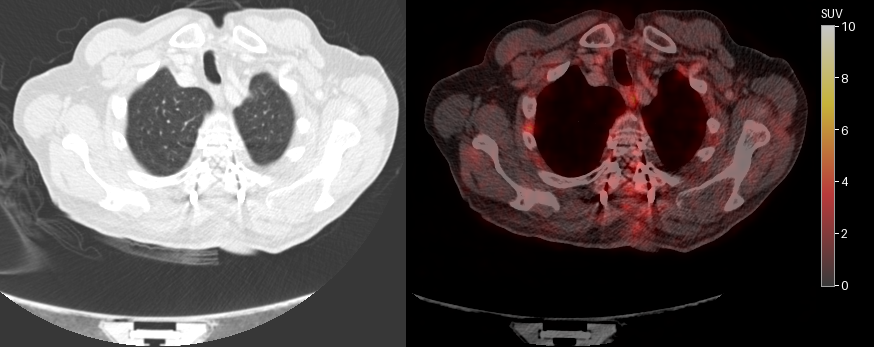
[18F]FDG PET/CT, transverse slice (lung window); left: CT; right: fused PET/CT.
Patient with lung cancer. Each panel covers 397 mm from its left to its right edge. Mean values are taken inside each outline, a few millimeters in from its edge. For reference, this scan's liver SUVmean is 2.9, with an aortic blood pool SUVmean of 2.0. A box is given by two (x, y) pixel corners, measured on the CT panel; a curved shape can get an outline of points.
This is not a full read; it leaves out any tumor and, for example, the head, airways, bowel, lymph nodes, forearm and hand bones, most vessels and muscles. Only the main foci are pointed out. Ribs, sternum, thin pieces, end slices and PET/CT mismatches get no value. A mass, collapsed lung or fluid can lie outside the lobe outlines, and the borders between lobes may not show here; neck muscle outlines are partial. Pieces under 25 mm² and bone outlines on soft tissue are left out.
Level of the thoracic inlet.
| Structure | Location | Uptake |
|---|---|---|
| upper lobe of the left lung | (233, 72)-(295, 166) | mean SUV 0.7, well below the liver |
| upper lobe of the right lung | (126, 67)-(212, 175) | mean SUV 0.5, well below the liver |
| left clavicle | (234, 28)-(266, 53) | mean SUV 0.9 |
| right clavicle | (169, 24)-(203, 47) | mean SUV 1.3 |
| left humerus | (342, 106)-(353, 121) | - |
| left scapula | outline (337, 120) (352, 123) (359, 132) (359, 139) (341, 155) (340, 167) (328, 190) (332, 202) (321, 210) (314, 209) (322, 188) (319, 179) (305, 181) (284, 195) (272, 195) (314, 169) and (265, 199)-(271, 205) | mean SUV 0.8 |
| right scapula | outline (71, 131) (85, 141) (94, 172) (111, 185) (111, 179) (121, 189) (131, 189) (124, 184) (129, 184) (145, 197) (146, 207) (126, 205) (113, 210) (101, 204) (105, 197) (103, 188) (86, 170) (80, 156) (63, 145) (64, 137) | mean SUV 0.9 |
| vertebrae (parts of three levels) | (203, 113)-(235, 132) and (206, 135)-(225, 144) and (228, 143)-(235, 148) and (187, 162)-(205, 185) and (225, 174)-(247, 197) | mean SUV 1.7 |
| right ribs | (137, 63)-(158, 80) and (113, 96)-(125, 117) and (114, 132)-(125, 149) and (130, 164)-(193, 186) | - |
| left ribs | (280, 79)-(295, 92) and (297, 118)-(309, 132) and (287, 147)-(302, 160) and (242, 165)-(269, 183) | - |
There is a focus of increased uptake in the lower neck or upper chest, near the midline (SUV up to 4.7 here), at (221, 95)-(225, 103).